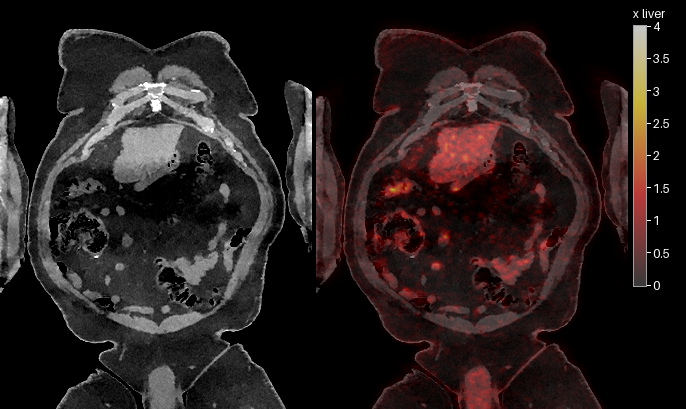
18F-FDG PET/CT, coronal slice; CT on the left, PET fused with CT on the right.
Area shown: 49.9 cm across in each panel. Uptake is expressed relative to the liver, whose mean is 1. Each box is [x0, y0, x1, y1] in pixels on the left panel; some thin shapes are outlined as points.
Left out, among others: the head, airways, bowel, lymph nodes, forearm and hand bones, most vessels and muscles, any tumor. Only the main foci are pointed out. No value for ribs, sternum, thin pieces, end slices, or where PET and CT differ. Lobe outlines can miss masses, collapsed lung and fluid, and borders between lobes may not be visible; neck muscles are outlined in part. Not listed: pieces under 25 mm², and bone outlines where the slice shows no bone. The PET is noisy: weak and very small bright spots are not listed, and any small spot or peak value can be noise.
The plane lies in the front part of the trunk.
Anatomy and uptake:
Liver: [112, 123, 182, 180]; mean uptake on this slice 1.1 times the whole liver's mean
Stomach: outline 175,150 179,151 179,163 174,168 161,173 143,188 133,188 135,181 160,170 166,159; mean uptake 0.7 times the liver's; within 1 cm of its outline or inside it: peak uptake 2.3 times the liver's mean
Sternum: [146, 83, 164, 110]